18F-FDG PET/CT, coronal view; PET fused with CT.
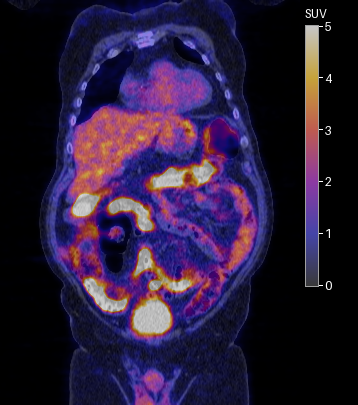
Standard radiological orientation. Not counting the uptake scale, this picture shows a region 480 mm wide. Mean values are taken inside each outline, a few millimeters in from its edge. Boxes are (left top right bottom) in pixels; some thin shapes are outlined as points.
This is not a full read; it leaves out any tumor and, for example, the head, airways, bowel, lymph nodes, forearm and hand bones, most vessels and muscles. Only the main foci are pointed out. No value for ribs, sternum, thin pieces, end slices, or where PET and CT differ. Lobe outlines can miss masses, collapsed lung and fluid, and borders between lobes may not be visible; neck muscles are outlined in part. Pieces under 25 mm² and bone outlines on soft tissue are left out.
The plane lies in the front part of the trunk.
Urinary bladder, (136 307 169 331), peak over SUV 5, where the scale ends. Gallbladder at (112 163 121 175). Liver, (65 109 180 203), SUVmean about 2.8. Right middle lobe (77 75 121 123): SUVmean about 0.3. Left upper lobe at (175 39 202 63). Right upper lobe, (90 52 132 81), SUVmean about 0.4. Stomach (155 120 196 158): SUVmean about 2.1; within 1 cm of its outline or inside it: peak SUV 4.1 in this picture. Myocardium (170 69 212 110): SUVmean about 1.6. Right atrium, (119 75 139 108), SUVmean about 1.4. Left ventricle (180 75 207 104): SUVmean about 1.8. The right ventricle is at (136 62 185 115), SUVmean about 1.9. The sternum is at (136 32 154 48). Right ribs at (108 51 113 57) and (93 64 99 74) and (82 82 85 89) and (77 99 81 106) and (71 116 75 125) and (67 142 71 153). Left ribs at (183 41 193 48) and (201 54 207 65) and (215 73 220 80) and (225 90 228 98) and (233 109 238 119) and (241 137 246 143).
On PET there is increased uptake at (133 298 169 333), in or next to the urinary bladder (peak over SUV 5, where the scale ends).
There is increased uptake outside the named organs at (108 197 152 230) and (192 159 214 185) (highest among them: peak over SUV 5, where the scale ends). Uptake is also increased at (84 277 126 310), (151 167 187 188), (72 193 99 215) and (148 268 190 290) (highest among them: peak over SUV 5, where the scale ends).